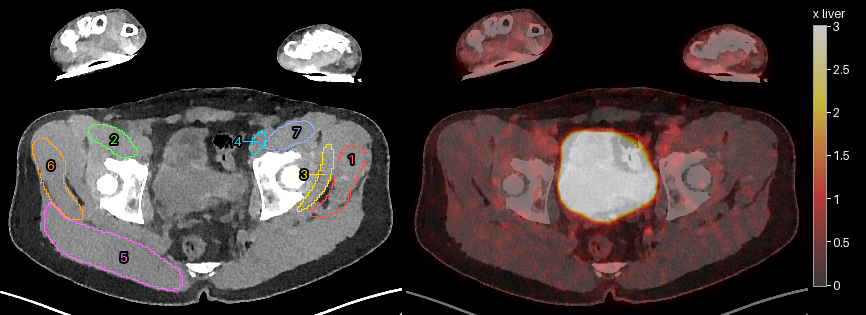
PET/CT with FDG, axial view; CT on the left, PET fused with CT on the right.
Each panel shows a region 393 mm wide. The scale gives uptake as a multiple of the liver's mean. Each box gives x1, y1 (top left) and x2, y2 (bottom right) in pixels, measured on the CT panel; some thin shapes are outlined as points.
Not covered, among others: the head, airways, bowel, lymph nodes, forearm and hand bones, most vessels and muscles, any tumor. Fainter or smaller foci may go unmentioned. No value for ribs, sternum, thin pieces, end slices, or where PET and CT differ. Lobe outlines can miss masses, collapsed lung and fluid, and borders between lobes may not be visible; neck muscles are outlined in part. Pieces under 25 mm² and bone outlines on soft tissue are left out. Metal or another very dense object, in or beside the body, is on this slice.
The slice passes through the pelvis.
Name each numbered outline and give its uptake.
1: left gluteus medius, mean uptake 0.3 times the liver's
2: right iliopsoas, mean uptake 0.3 times the liver's
3: left gluteus minimus, mean uptake 0.3 times the liver's
4: left external iliac or femoral vein
5: right gluteus maximus, mean uptake 0.3 times the liver's
6: right gluteus medius, mean uptake 0.3 times the liver's
7: left iliopsoas, mean uptake 0.3 times the liver's
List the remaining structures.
Urinary bladder: x1=155 y1=128 x2=246 y2=207; peak above 3 times the liver's mean, the top of the scale
Left external iliac or femoral artery: x1=263 y1=124 x2=273 y2=136
Right external iliac or femoral artery: x1=128 y1=132 x2=137 y2=140
Right external iliac or femoral vein: x1=135 y1=137 x2=151 y2=156
Left gluteus maximus: outline 349,204 359,207 359,222 348,236 328,250 251,285 226,286 218,279 221,271 252,247 283,230 336,214; mean uptake 0.2 times the liver's
Right gluteus minimus: outline 75,163 79,163 80,176 91,196 108,216 84,203 69,182 69,174; mean uptake 0.3 times the liver's
Left ilium and acetabulum: x1=252 y1=151 x2=304 y2=221; mean uptake 0.3 times the liver's
Right ilium and acetabulum: x1=96 y1=157 x2=148 y2=224; mean uptake 0.3 times the liver's
Sacrum: x1=186 y1=263 x2=217 y2=277
Left femur: x1=279 y1=162 x2=309 y2=188
Right femur: x1=92 y1=171 x2=120 y2=195
On PET there is increased uptake at x1=152 y1=131 x2=250 y2=221, in or next to the urinary bladder (peak above 3 times the liver's mean, the top of the scale).